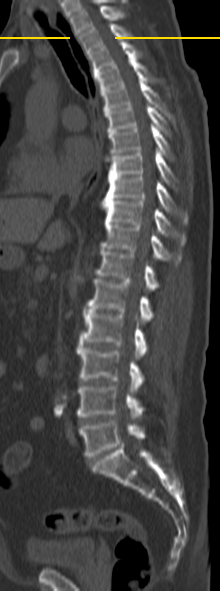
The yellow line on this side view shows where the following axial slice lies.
The line crosses the T2 vertebral body.
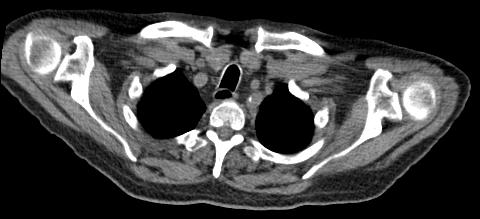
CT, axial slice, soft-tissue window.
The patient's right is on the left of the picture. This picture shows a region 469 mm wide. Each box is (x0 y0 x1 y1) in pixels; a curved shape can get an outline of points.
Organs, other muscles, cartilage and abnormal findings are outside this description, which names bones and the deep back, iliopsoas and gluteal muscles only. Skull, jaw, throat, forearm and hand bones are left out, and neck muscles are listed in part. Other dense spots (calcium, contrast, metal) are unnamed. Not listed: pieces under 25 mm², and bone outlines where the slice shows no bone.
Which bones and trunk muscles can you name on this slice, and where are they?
On this slice:
- T2 vertebra: (211 103 243 130) and outline 208,134 216,136 221,142 230,140 232,137 234,139 242,137 242,141 232,145 223,154 217,176 214,175 217,148
- Part of T3: (186 137 205 150) and (244 146 257 159) and (208 131 216 135)
- Left 1st rib: (289 82 308 99)
- Left 2nd rib: (314 109 327 127)
- Left 3rd rib: outline 252,140 269,151 289,157 302,153 321,140 322,144 302,161 277,162 259,156
- Right 1st rib: (154 65 174 76)
- Right 2nd rib: (129 79 140 98)
- Right 3rd rib: (175 130 198 143) and (124 106 136 127)
- Left clavicle: (256 28 323 54)
- Right clavicle: (140 22 212 45)
- Left humerus: (400 79 436 120)
- Right humerus: (24 33 62 75)
- Left scapula: outline 379,69 390,73 386,86 398,95 401,118 384,118 379,134 330,159 304,177 314,165 357,140 364,126 367,94
- Right scapula: outline 78,36 86,36 92,46 90,106 97,117 125,139 133,159 126,153 123,143 70,96 70,82 55,79 63,57 76,51 74,39
- Left deep back muscles: (224 149 253 176)
- Right deep back muscles: (181 145 214 172)